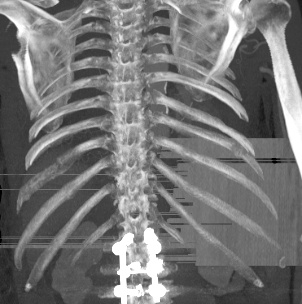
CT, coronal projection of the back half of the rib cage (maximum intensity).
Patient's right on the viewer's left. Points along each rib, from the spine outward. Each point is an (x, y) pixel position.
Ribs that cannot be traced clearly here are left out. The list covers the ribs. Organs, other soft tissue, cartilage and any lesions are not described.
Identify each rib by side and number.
Right 1st rib: (96, 4)
Right 2nd rib: (97, 13)
Right 3rd rib: (98, 27) (78, 33)
Right 4th rib: (98, 43) (77, 49)
Right 5th rib: (98, 61) (77, 66)
Right 6th rib: (97, 80) (76, 85)
Right 7th rib: (99, 101) (78, 105)
Right 8th rib: (101, 121) (80, 126) (60, 135)
Right 9th rib: (102, 140) (82, 148) (62, 164)
Right 10th rib: (103, 163) (83, 178) (64, 193)
Right 11th rib: (105, 190) (86, 208) (67, 231)
Right 12th rib: (108, 224) (89, 242) (71, 261)
Left 2nd rib: (155, 8)
Left 3rd rib: (156, 22)
Left 4th rib: (156, 38)
Left 5th rib: (156, 57)
Left 6th rib: (156, 76) (176, 78)
Left 7th rib: (156, 98) (178, 106) (200, 116)
Left 8th rib: (158, 118) (180, 127) (202, 134)
Left 9th rib: (160, 141) (182, 151) (203, 160)
Left 10th rib: (162, 167) (184, 185) (206, 197)
Left 11th rib: (163, 192) (186, 216) (209, 238)
Left 12th rib: (167, 226) (189, 246)